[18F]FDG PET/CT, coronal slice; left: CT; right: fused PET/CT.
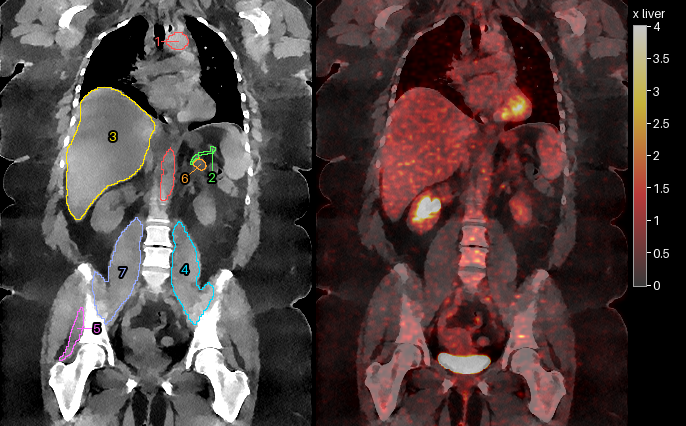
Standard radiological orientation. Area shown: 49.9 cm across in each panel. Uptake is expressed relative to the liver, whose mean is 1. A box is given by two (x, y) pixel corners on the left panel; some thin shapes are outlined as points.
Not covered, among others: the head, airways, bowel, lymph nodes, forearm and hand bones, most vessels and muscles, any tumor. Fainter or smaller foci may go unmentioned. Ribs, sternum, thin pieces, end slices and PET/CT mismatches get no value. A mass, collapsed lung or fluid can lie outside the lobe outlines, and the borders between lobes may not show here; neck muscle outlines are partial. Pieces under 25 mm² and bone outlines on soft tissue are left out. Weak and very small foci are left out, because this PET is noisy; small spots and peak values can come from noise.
The plane lies in the middle of the trunk.
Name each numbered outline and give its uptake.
1: aorta, mean uptake 0.9 times the liver's
2: portal and splenic vein
3: liver, here 1.0 times the whole liver's mean
4: left iliopsoas, mean uptake 0.3 times the liver's
5: right gluteus minimus, mean uptake 0.2 times the liver's
6: pancreas, mean uptake 0.8 times the liver's
7: right iliopsoas, mean uptake 0.3 times the liver's
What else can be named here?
Left adrenal gland: (182, 159)-(186, 170)
Urinary bladder: (129, 354)-(168, 369); peak above 4 times the liver's mean, the top of the scale
Left kidney: (193, 194)-(215, 224)
Right kidney: (91, 185)-(134, 231); mean uptake 3.3 times the liver's
Left lower lobe: outline (214, 116) (218, 116) (219, 117) (229, 117) (229, 118) (230, 119) (232, 119) (233, 120) (238, 120) (239, 121) (242, 121) (242, 125) (243, 126) (243, 128) (243, 127) (242, 126) (241, 126) (239, 124) (238, 124) (238, 122) (237, 121) (235, 121) (234, 120) (210, 120) (209, 121) (208, 121) (207, 122) (207, 123) (204, 123) (203, 124) (199, 124) (198, 125) (197, 125) (195, 127) (195, 128) (191, 128) (190, 129) (189, 129) (188, 128) (188, 126) (191, 124) (193, 124) (194, 123) (194, 122) (195, 122) (195, 123) (196, 124) (197, 124) (198, 123) (198, 122) (201, 122) (202, 121) (207, 121) (208, 120) (209, 120) (211, 118) (211, 117) (213, 117)
Right lower lobe: outline (82, 84) (117, 84) (135, 87) (145, 96) (148, 105) (153, 107) (155, 116) (126, 94) (126, 91) (117, 86) (103, 84) (91, 86) (79, 98); mean uptake 0.3 times the liver's
Right middle lobe: (82, 65)-(134, 86); mean uptake 0.3 times the liver's
Left upper lobe: (186, 16)-(242, 120); mean uptake 0.3 times the liver's
Right upper lobe: (87, 15)-(146, 69); mean uptake 0.3 times the liver's
Spleen: (220, 122)-(246, 178); mean uptake 0.9 times the liver's
Stomach: (185, 132)-(202, 146); mean uptake 0.9 times the liver's
Myocardium: (177, 89)-(215, 121); mean uptake 1.7 times the liver's
Left atrium: (148, 75)-(190, 109); mean uptake 0.8 times the liver's
Left ventricle: (179, 95)-(204, 114); mean uptake 1.4 times the liver's
Left iliac vein: (164, 287)-(175, 306)
Right iliac vein: (132, 281)-(139, 294)
Inferior vena cava: (147, 160)-(151, 169)
Pulmonary artery: (141, 51)-(192, 73); mean uptake 0.8 times the liver's
Left gluteus medius: (222, 279)-(254, 366); mean uptake 0.3 times the liver's
Right gluteus medius: (45, 274)-(81, 368); mean uptake 0.3 times the liver's
Left gluteus minimus: (218, 324)-(235, 366); mean uptake 0.3 times the liver's
Left ilium and acetabulum: outline (224, 269) (231, 271) (232, 274) (228, 279) (228, 283) (221, 290) (221, 299) (217, 307) (215, 320) (215, 334) (221, 346) (218, 350) (206, 349) (197, 354) (194, 353) (188, 368) (186, 368) (186, 357) (192, 345) (194, 331) (199, 321) (204, 319) (204, 316) (212, 306) (216, 293) (216, 281); mean uptake 0.7 times the liver's
Left inferior pubic (ischiopubic) ramus: (161, 380)-(171, 394)
Right ilium and acetabulum: outline (81, 262) (86, 264) (92, 276) (90, 277) (92, 282) (90, 285) (92, 308) (101, 320) (108, 344) (111, 346) (113, 364) (108, 363) (107, 354) (102, 353) (96, 346) (82, 345) (79, 341) (84, 330) (86, 311) (82, 275) (77, 269); mean uptake 0.7 times the liver's
Right inferior pubic (ischiopubic) ramus: (126, 379)-(135, 390)
Left femur: (196, 347)-(249, 421); mean uptake 0.5 times the liver's
Right femur: (49, 342)-(104, 420); mean uptake 0.5 times the liver's
Left scapula: (239, 6)-(268, 34); mean uptake 0.6 times the liver's
Right scapula: (58, 1)-(85, 26); mean uptake 0.5 times the liver's
Vertebrae (parts of four levels): (146, 202)-(168, 221) and (144, 225)-(170, 244) and (142, 246)-(171, 266) and (142, 271)-(168, 291); mean uptake 1.1 times the liver's
Right ribs: (117, 20)-(128, 28) and (97, 32)-(105, 39) and (86, 51)-(91, 56) and (80, 69)-(84, 74) and (76, 85)-(79, 91) and (73, 99)-(76, 106) and (70, 116)-(74, 125) and (63, 137)-(67, 145) and (60, 161)-(62, 168)
Left ribs: (197, 17)-(206, 24) and (218, 32)-(225, 39) and (232, 51)-(235, 58) and (236, 74)-(240, 80) and (241, 94)-(245, 100) and (243, 111)-(248, 118) and (244, 124)-(248, 133) and (246, 144)-(248, 150) and (249, 169)-(251, 175) and (246, 196)-(248, 204)
Increased uptake in or close to the urinary bladder lies at (121, 352)-(173, 373); peak above 4 times the liver's mean, the top of the scale. On PET there is increased uptake at (96, 195)-(124, 221), in or next to the right kidney (peak above 4 times the liver's mean, the top of the scale). The bladder's area of uptake on PET is larger than its outline on the CT.